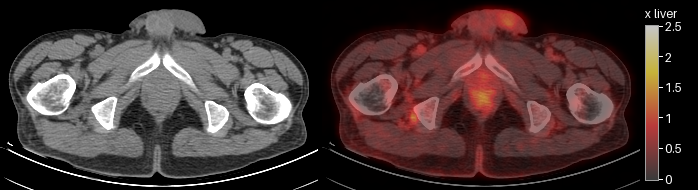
PET/CT with FDG, axial slice; left: CT; right: fused PET/CT.
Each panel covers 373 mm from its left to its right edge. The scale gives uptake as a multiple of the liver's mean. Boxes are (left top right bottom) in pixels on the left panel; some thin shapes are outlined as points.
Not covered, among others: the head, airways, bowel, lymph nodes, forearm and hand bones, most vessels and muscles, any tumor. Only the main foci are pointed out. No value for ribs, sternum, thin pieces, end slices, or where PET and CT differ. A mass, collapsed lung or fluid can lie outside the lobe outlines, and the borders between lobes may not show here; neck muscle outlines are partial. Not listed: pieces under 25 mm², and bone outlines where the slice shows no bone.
Pelvic level.
[{"structure": "left gluteus maximus", "location": "(174 130 279 157)", "uptake": "mean uptake 0.3 times the liver's"}, {"structure": "right gluteus maximus", "location": "(36 120 141 156)", "uptake": "mean uptake 0.3 times the liver's"}, {"structure": "left iliopsoas", "location": "(244 70 253 82)"}, {"structure": "right iliopsoas", "location": "(70 64 79 75)"}, {"structure": "left ischium", "location": "(205 101 228 132)", "uptake": "mean uptake 0.4 times the liver's"}, {"structure": "left pubic bone", "location": "outline 167,53 188,74 194,88 181,82 165,67 163,56", "uptake": "mean uptake 0.5 times the liver's"}, {"structure": "right ischium", "location": "(92 97 116 129)", "uptake": "mean uptake 0.5 times the liver's"}, {"structure": "right pubic bone", "location": "outline 155,53 159,59 157,66 130,81 132,73"}, {"structure": "left femur", "location": "(244 83 290 124)", "uptake": "mean uptake 0.2 times the liver's"}, {"structure": "right femur", "location": "(27 74 75 115)", "uptake": "mean uptake 0.2 times the liver's"}]